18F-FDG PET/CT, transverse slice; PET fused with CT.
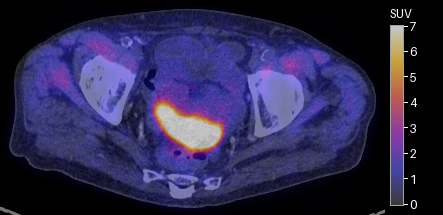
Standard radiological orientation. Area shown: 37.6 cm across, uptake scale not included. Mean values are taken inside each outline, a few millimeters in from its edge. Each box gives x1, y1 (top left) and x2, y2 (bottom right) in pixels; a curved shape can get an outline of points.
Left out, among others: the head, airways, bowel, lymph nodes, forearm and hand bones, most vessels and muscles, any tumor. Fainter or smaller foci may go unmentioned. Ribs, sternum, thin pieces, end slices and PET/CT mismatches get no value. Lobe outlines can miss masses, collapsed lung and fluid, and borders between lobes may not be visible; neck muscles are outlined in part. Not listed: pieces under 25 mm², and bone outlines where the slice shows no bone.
The slice passes through the pelvis.
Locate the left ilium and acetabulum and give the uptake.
At x1=247 y1=70 x2=303 y2=136; SUVmean 1.0.
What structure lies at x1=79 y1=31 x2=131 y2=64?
Right iliopsoas, SUVmean 1.9.
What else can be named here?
Right external iliac or femoral artery: x1=121 y1=36 x2=131 y2=47
Right external iliac or femoral vein: x1=130 y1=43 x2=141 y2=59
Left gluteus minimus: outline 327,83 334,85 332,98 300,129 282,136; SUVmean 1.3
Left iliopsoas: x1=267 y1=51 x2=314 y2=72; SUVmean 2.0
Left gluteus maximus: outline 330,139 341,142 326,163 292,170 237,189 225,186 227,179 242,168 281,154 311,150; SUVmean 0.6
Right ilium and acetabulum: x1=79 y1=56 x2=135 y2=124; SUVmean 1.1
Left external iliac or femoral vein: x1=249 y1=53 x2=261 y2=69
Urinary bladder: x1=152 y1=96 x2=224 y2=156; peak above SUV 7, the top of the scale
Right gluteus maximus: outline 35,122 86,134 105,150 128,160 140,173 141,183 132,186 77,159 45,152 36,142; SUVmean 0.8
Sacrum: x1=167 y1=174 x2=197 y2=198 and x1=204 y1=177 x2=220 y2=189 and x1=144 y1=170 x2=164 y2=181; SUVmean 0.9
Left external iliac or femoral artery: x1=261 y1=48 x2=275 y2=59
Left gluteus medius: x1=281 y1=90 x2=360 y2=144; SUVmean 1.1
Right gluteus medius: x1=22 y1=63 x2=71 y2=124 and x1=87 y1=125 x2=100 y2=133; SUVmean 1.1
Right gluteus minimus: outline 56,63 63,65 94,113 76,106 56,86 53,81; SUVmean 2.0